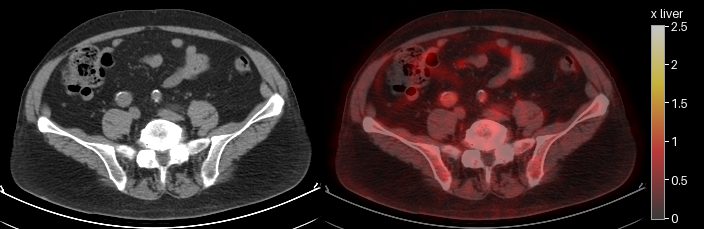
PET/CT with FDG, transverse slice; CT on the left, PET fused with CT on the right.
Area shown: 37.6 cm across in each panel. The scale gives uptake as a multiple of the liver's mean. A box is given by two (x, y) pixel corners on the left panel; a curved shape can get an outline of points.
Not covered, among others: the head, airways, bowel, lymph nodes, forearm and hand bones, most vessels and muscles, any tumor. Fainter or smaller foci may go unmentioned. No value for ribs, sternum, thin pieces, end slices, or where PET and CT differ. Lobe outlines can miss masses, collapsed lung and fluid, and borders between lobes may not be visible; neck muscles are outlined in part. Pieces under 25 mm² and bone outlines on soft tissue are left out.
Pelvic level.
Structures:
Left iliac artery: (151, 90)-(161, 101)
Right iliac artery: (116, 92)-(131, 106)
Left iliac vein: (158, 108)-(181, 121)
Right common iliac vein: (129, 107)-(139, 119)
Left deep back muscles: (170, 167)-(200, 196); mean uptake 0.3 times the liver's
Right deep back muscles: (128, 168)-(159, 198); mean uptake 0.3 times the liver's
Right gluteus maximus: (101, 180)-(107, 185)
Left gluteus medius: outline (269, 117) (276, 119) (271, 131) (232, 165) (223, 168) (221, 159) (226, 148) (255, 124); mean uptake 0.3 times the liver's
Right gluteus medius: outline (46, 134) (67, 139) (93, 153) (102, 162) (105, 174) (100, 174) (46, 142); mean uptake 0.3 times the liver's
Left psoas: (187, 102)-(216, 132); mean uptake 0.5 times the liver's
Left iliacus: (212, 122)-(241, 134)
Left iliopsoas: (253, 104)-(261, 111)
Right psoas: (103, 110)-(130, 137); mean uptake 0.4 times the liver's
Right iliacus: (70, 129)-(106, 142)
Left ilium: outline (276, 94) (283, 101) (280, 111) (256, 121) (225, 144) (218, 159) (217, 175) (206, 186) (201, 169) (212, 145) (212, 138) (241, 129); mean uptake 0.6 times the liver's
Right ilium: outline (42, 117) (85, 142) (111, 147) (125, 175) (123, 189) (117, 187) (103, 160) (93, 150) (70, 137) (41, 131) (38, 121); mean uptake 0.7 times the liver's
Sacrum: (161, 139)-(209, 156) and (116, 146)-(133, 157) and (139, 151)-(149, 159)
Vertebra: (140, 120)-(180, 148) and (141, 153)-(157, 167) and (171, 153)-(183, 163) and (161, 168)-(164, 180); mean uptake 0.7 times the liver's